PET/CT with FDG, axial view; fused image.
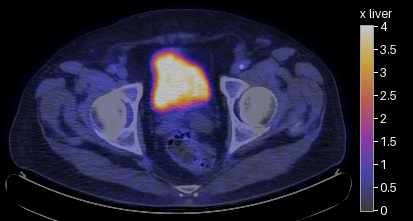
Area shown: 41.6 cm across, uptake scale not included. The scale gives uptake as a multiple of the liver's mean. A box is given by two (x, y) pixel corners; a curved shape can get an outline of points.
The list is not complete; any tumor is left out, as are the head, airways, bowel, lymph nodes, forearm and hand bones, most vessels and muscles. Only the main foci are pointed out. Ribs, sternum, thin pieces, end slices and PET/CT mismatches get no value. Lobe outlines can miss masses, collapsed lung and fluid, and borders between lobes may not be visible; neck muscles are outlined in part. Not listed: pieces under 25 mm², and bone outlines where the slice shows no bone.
The slice passes through the pelvis.
Anatomy and uptake:
Urinary bladder: (150, 48)-(209, 113); peak above 4 times the liver's mean, the top of the scale
Left external iliac or femoral artery: (239, 60)-(249, 68)
Right external iliac or femoral artery: (107, 65)-(116, 73)
Left external iliac or femoral vein: (230, 64)-(239, 74)
Right external iliac or femoral vein: (117, 68)-(127, 78)
Left gluteus maximus: outline (307, 135) (312, 136) (311, 144) (283, 171) (227, 191) (217, 192) (211, 188) (213, 182) (237, 162); mean uptake 0.3 times the liver's
Right gluteus maximus: outline (58, 145) (74, 147) (115, 165) (145, 172) (159, 181) (165, 191) (155, 194) (84, 173) (58, 153); mean uptake 0.4 times the liver's
Left gluteus medius: (299, 126)-(305, 132)
Right gluteus medius: (39, 99)-(72, 142); mean uptake 0.4 times the liver's
Left gluteus minimus: (287, 87)-(297, 119)
Right gluteus minimus: outline (69, 110) (73, 111) (77, 120) (94, 136) (93, 140) (77, 133) (67, 124) (66, 113)
Left iliopsoas: (242, 58)-(280, 83); mean uptake 0.5 times the liver's
Right iliopsoas: (78, 69)-(114, 89); mean uptake 0.7 times the liver's
Left hip bone around the acetabulum: (221, 77)-(268, 152); mean uptake 0.5 times the liver's
Right hip bone around the acetabulum: (98, 84)-(141, 154); mean uptake 0.5 times the liver's
Coccyx or lowest sacrum: (175, 185)-(199, 195)
Left femur: (240, 86)-(277, 126); mean uptake 0.1 times the liver's
Right femur: (89, 95)-(125, 132); mean uptake 0.2 times the liver's